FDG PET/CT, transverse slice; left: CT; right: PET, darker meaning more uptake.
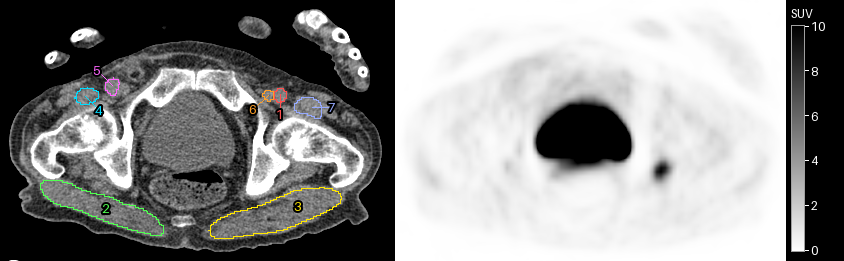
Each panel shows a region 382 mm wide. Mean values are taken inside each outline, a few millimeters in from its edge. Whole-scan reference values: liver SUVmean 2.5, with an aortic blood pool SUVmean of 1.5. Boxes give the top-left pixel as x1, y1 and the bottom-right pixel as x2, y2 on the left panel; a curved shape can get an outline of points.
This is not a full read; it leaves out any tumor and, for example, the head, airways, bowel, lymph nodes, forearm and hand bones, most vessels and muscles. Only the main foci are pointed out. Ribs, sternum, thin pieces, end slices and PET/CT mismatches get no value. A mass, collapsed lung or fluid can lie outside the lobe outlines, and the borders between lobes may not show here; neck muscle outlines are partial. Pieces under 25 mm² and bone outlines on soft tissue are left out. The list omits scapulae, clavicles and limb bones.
The slice passes through the pelvis.
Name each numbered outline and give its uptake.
1: left iliac or femoral artery
2: right gluteus maximus, mean SUV 0.6
3: left gluteus maximus, mean SUV 0.7
4: right iliopsoas muscle, mean SUV 0.8
5: right iliac or femoral artery
6: left iliac or femoral vein
7: left iliopsoas muscle, mean SUV 0.7
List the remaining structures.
Right iliac or femoral vein: x1=117 y1=83 x2=129 y2=95
Left pelvic bone: outline 202,70 232,71 241,89 255,100 263,117 266,125 263,142 272,143 289,160 286,169 276,174 267,192 259,195 247,193 259,111 250,102 245,102 238,110 228,109 212,93 197,87 197,73; mean SUV 1.5 outside the focus
Right pelvic bone: outline 165,68 192,71 193,86 177,92 163,106 153,106 144,98 135,103 130,114 130,186 117,186 108,178 94,154 114,139 122,138 125,129 122,113; mean SUV 1.4
Coccyx or lowest sacrum: x1=176 y1=216 x2=190 y2=226
Focal uptake in the left pelvic bone, at x1=258 y1=160 x2=275 y2=181: SUV up to 9.8 here.
There is also increased uptake at x1=139 y1=97 x2=237 y2=171 (peak above the display maximum of SUV 10).